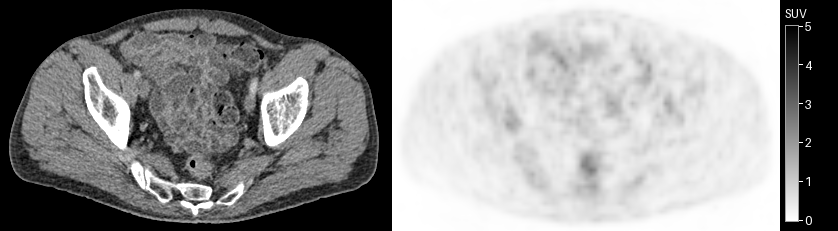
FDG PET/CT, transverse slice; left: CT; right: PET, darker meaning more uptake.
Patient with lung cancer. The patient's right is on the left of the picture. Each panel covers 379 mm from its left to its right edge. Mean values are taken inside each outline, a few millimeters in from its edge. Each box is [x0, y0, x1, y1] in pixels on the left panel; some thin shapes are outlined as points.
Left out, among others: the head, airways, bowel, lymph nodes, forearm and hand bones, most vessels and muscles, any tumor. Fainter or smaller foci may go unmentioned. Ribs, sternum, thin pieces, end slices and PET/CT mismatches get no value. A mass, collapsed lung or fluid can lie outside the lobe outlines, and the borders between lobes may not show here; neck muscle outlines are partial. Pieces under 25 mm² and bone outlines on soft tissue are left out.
Pelvic level.
Structures:
Left external iliac artery: [249, 76, 258, 92]
Right external iliac artery: [134, 70, 141, 78]
Left external iliac vein: [243, 90, 254, 110]
Right external iliac vein: [139, 79, 148, 98]
Left gluteus maximus: outline 352,151 356,151 355,158 342,177 288,190 247,209 237,206 242,196 280,168 321,161; SUVmean 0.3
Right gluteus maximus: outline 34,144 77,151 111,165 142,188 153,199 153,206 131,203 88,181 46,169 32,155; SUVmean 0.3
Left gluteus medius: outline 342,78 351,79 358,87 364,122 361,146 351,152 285,163 283,156 289,150 302,142 322,138 339,124 339,102 335,93 329,93 329,85; SUVmean 0.4
Right gluteus medius: [25, 68, 91, 149] and [95, 150, 108, 157]; SUVmean 0.4
Left gluteus minimus: [294, 74, 331, 140]; SUVmean 0.4
Right gluteus minimus: outline 68,62 77,70 82,106 101,128 107,138 105,141 89,134 66,110 62,71; SUVmean 0.4
Left iliopsoas: [262, 48, 319, 89]; SUVmean 0.6
Right iliopsoas: [80, 45, 134, 100]; SUVmean 0.6
Left ilium and acetabulum: [262, 78, 307, 146]; SUVmean 0.8
Right ilium: [83, 67, 130, 147] and [131, 161, 144, 181]; SUVmean 1.0
Sacrum: [145, 170, 213, 214] and [215, 184, 242, 204]; SUVmean 1.0